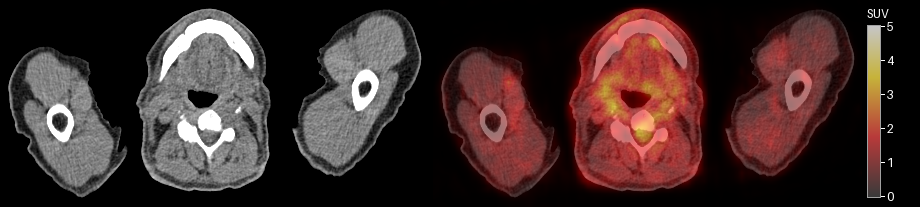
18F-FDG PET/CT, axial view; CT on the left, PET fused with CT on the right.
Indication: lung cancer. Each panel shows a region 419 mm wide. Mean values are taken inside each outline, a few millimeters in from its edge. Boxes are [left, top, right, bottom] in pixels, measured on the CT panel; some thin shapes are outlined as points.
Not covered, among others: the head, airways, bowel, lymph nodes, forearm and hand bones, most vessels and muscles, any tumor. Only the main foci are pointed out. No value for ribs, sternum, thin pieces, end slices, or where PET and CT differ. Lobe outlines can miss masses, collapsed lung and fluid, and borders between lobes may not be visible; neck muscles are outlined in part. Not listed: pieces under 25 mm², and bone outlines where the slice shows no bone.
Level of the middle cervical spine.
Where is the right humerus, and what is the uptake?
At [47, 104, 73, 142]; mean SUV 0.6.
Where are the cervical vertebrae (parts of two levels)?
At [199, 111, 220, 128] and outline 182,121 195,128 196,136 207,148 213,146 227,129 232,129 233,136 230,140 222,140 210,152 208,159 205,149 192,136 190,140 179,134 177,124.
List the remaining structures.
Left humerus: [352, 70, 377, 111]; mean SUV 0.8